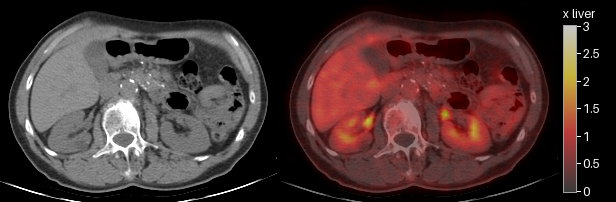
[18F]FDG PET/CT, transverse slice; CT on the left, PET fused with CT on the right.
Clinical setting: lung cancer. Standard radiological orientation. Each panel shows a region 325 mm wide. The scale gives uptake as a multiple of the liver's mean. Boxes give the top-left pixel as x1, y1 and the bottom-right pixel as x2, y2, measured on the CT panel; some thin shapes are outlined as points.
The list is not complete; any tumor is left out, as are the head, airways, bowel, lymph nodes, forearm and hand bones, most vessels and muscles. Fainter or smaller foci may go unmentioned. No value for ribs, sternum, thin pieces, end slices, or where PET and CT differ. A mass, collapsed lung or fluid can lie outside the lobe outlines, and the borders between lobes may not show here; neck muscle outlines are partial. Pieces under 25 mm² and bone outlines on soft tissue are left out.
Abdomen.
The gallbladder is at x1=84 y1=40 x2=106 y2=73, about 0.4 x liver. Left kidney x1=161 y1=114 x2=210 y2=152: about 1.2 x liver. Right kidney, x1=48 y1=110 x2=90 y2=152, about 1.1 x liver. Liver, x1=30 y1=27 x2=115 y2=131, mean uptake on this slice 1.0 times the whole liver's mean. Stomach with its contents, x1=132 y1=39 x2=192 y2=63, about 0.3 x liver. The aorta is at x1=120 y1=80 x2=138 y2=97, about 0.7 x liver. IVC at x1=100 y1=82 x2=119 y2=98. The left paraspinal muscles are at x1=134 y1=151 x2=191 y2=181, about 0.3 x liver. The right paraspinal muscles are at x1=65 y1=158 x2=124 y2=182, about 0.3 x liver. Left psoas muscle at x1=145 y1=113 x2=156 y2=139. The right psoas muscle is at x1=94 y1=124 x2=102 y2=145. Vertebra, x1=93 y1=105 x2=150 y2=157, about 0.6 x liver. Right ribs: x1=26 y1=75 x2=31 y2=88 and x1=26 y1=121 x2=32 y2=134 and x1=46 y1=149 x2=56 y2=155. Left ribs: x1=250 y1=92 x2=254 y2=102 and x1=236 y1=130 x2=243 y2=140 and x1=194 y1=156 x2=207 y2=160.
On PET there is increased uptake at x1=85 y1=119 x2=89 y2=124, in or next to the right kidney (up to 2.4 x liver).